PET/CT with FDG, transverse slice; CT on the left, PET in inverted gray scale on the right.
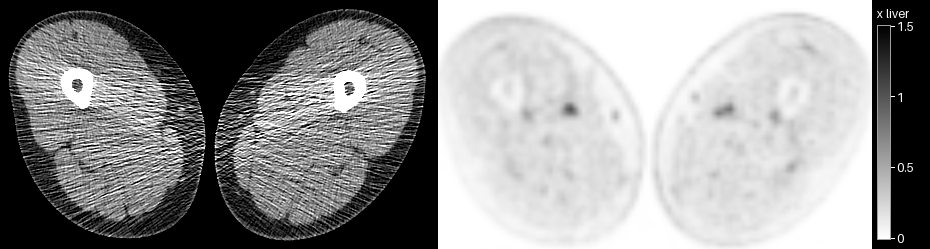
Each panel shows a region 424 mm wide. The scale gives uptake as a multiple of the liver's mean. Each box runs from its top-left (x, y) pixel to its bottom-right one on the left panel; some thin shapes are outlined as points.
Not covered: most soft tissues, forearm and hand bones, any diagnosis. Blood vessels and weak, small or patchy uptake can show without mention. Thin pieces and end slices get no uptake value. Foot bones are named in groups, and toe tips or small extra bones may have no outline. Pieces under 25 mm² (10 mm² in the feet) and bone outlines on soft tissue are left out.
Thighs.
Left femur, (332, 70) to (366, 112), mean uptake 0.1 times the liver's. Right femur, (60, 68) to (94, 108), mean uptake 0.2 times the liver's.